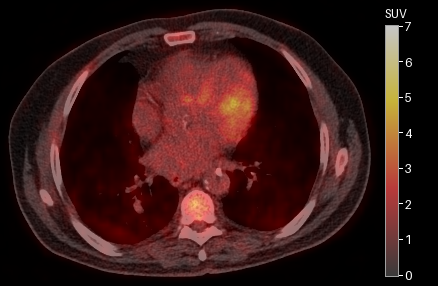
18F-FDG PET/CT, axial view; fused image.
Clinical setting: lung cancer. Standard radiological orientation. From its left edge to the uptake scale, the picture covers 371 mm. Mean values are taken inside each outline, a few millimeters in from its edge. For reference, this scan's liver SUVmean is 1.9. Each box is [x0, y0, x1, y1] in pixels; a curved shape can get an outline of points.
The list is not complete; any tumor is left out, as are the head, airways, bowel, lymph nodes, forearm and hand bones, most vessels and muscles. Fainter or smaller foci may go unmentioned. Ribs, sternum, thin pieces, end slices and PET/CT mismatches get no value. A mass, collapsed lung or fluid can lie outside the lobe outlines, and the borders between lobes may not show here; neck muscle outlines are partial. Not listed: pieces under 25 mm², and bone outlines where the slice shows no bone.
The slice passes through the chest.
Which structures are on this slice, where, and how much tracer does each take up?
On this slice:
- Left lower lobe: [222, 148, 318, 230]; SUVmean 0.9, below the liver
- Right lower lobe: [61, 160, 177, 244]; SUVmean 0.9, below the liver
- Right middle lobe: [61, 53, 138, 167]; SUVmean 0.5, well below the liver
- Left upper lobe: [233, 39, 318, 153]; SUVmean 0.5, well below the liver
- Myocardium: outline 224,57 243,60 251,68 258,85 258,107 254,119 246,132 232,141 222,137 241,121 249,104 249,85 237,67 224,65 218,68 209,79 200,101 186,101 202,71; SUVmean 2.2, above the liver
- Left atrium: [149, 125, 221, 175]; SUVmean 1.8, similar to the liver
- Right atrium: [129, 88, 160, 139]; SUVmean 1.5, below the liver
- Left ventricle: [187, 66, 248, 136]; SUVmean 2.5, above the liver
- Right ventricle: [152, 53, 214, 101]; SUVmean 1.4, below the liver
- Aorta: [204, 169, 229, 193] and [164, 106, 183, 127]; SUVmean 1.6, below the liver
- Left deep back muscles: [207, 239, 251, 256]; SUVmean 0.9
- Right deep back muscles: [155, 240, 195, 259]; SUVmean 0.8
- Left scapula: [335, 149, 347, 174]
- Right scapula: [40, 190, 52, 204]
- Sternum: [164, 31, 194, 45]
- Vertebrae (parts of two levels): [181, 191, 214, 224] and [179, 228, 221, 244] and [199, 250, 205, 259]; SUVmean 2.8
- Right ribs: [64, 73, 86, 116] and [52, 145, 61, 196] and outline 73,222 80,223 99,239 115,246 115,250 121,255 109,255 96,249 79,233
- Left ribs: [284, 51, 311, 88] and [321, 126, 328, 175] and outline 310,202 314,202 302,224 289,235 276,236